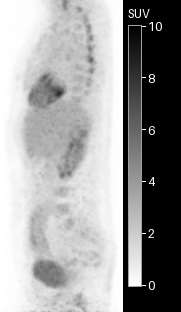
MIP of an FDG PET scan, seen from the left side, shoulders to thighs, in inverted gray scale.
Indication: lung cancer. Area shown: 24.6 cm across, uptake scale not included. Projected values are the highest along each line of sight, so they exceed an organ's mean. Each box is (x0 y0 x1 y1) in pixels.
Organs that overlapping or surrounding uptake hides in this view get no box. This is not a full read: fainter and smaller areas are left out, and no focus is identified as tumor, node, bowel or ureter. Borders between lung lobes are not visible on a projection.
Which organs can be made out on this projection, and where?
Heart (25 61 70 111): peak SUV 8.3 in this picture. Liver (20 96 92 164): projected value about SUV 3.0. Urinary bladder (31 258 70 289): peak SUV 5.9 in this picture. The kidney region is at (53 121 93 185), peak SUV 6.0 in this picture.
Focal uptake at the level of the chest, at (86 54 94 64): peak SUV 6.2 in this picture. There is a focus of increased uptake at the level of the chest (peak SUV 5.1 in this picture), at (86 44 93 51). Focal uptake at the level of the lower neck, at (61 0 68 10): peak SUV 4.9 in this picture.